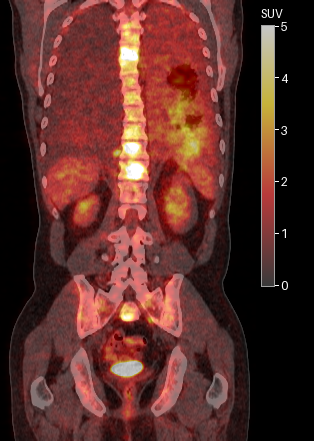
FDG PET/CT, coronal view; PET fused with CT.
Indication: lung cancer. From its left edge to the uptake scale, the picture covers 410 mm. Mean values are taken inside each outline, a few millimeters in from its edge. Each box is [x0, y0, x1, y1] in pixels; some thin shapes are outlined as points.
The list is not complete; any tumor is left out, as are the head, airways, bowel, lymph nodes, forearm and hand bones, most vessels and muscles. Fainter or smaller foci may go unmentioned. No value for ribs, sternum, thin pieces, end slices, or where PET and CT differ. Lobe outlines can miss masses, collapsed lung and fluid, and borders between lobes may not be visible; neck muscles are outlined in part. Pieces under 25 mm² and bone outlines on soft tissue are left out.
The plane lies in the back part of the trunk.
Urinary bladder: [133, 368, 141, 372]. The left kidney is at [165, 173, 197, 234], SUVmean about 2.0. The right kidney is at [73, 195, 99, 226], SUVmean about 2.3. The liver is at [48, 154, 99, 209], SUVmean about 1.9. Spleen, [174, 152, 217, 198], SUVmean about 2.1. The left deep back muscles are at [148, 266, 163, 273]. Left gluteus maximus, [211, 340, 232, 372] and [202, 422, 216, 440], SUVmean about 0.5. The right gluteus maximus is at [25, 325, 44, 374] and [40, 422, 55, 440], SUVmean about 0.5. Left gluteus medius [180, 280, 218, 361]: SUVmean about 0.6. The right gluteus medius is at [42, 280, 77, 361], SUVmean about 0.7. The left psoas is at [149, 193, 161, 239], SUVmean about 0.9. The right psoas is at [101, 188, 117, 232], SUVmean about 0.9. Left hip bone [150, 345, 186, 416]: SUVmean about 1.2. The left ilium is at [163, 274, 182, 337], SUVmean about 1.5. Right hip bone, [70, 347, 105, 416], SUVmean about 1.3. Right ilium, [73, 274, 96, 339], SUVmean about 1.7. The sacrum is at [94, 289, 121, 327] and [136, 287, 165, 327] and [120, 302, 139, 320], SUVmean about 1.8 away from the focus. The left femur is at [206, 373, 226, 406], SUVmean about 0.3. The right femur is at [31, 375, 52, 408], SUVmean about 0.3. Left scapula outline 198,0 210,0 211,12 218,26 220,59 224,66 223,83 220,89 216,89 218,82 216,36 207,9: SUVmean about 1.0. The right scapula is at outline 42,0 66,1 53,8 45,19 39,73 39,80 42,86 40,95 38,93 38,68 43,31, SUVmean about 0.9. The vertebrae (parts of 16 levels) are at [108, 0, 122, 7] and [132, 0, 145, 7] and [119, 13, 140, 29] and [120, 30, 138, 44] and [120, 45, 138, 59] and [120, 60, 136, 74] and [120, 75, 138, 89] and [122, 90, 141, 104] and [123, 105, 144, 121] and [122, 124, 146, 138] and [120, 141, 147, 157] and [118, 161, 147, 179] and [118, 182, 147, 202] and [119, 205, 145, 219] and [108, 227, 129, 254] and [131, 227, 151, 256] and [111, 244, 144, 280] and [101, 253, 107, 260] and [153, 257, 157, 262] and outline 114,268 114,273 120,281 130,278 134,283 139,281 145,272 147,280 140,283 142,285 141,292 136,292 136,289 128,280 121,292 117,292 116,283 108,282 111,279 111,272 112,270 114,271, SUVmean about 2.4 outside the foci. The right ribs are at [79, 0, 102, 8] and [113, 13, 117, 20] and [62, 17, 71, 27] and [54, 36, 61, 48] and [49, 56, 55, 67] and [46, 73, 52, 85] and [43, 96, 49, 108] and [41, 118, 47, 128] and [41, 144, 45, 155] and [42, 176, 45, 187] and [52, 208, 57, 219]. Left ribs at [158, 0, 180, 7] and [140, 13, 144, 20] and [189, 13, 198, 22] and [199, 28, 206, 38] and [203, 49, 208, 57] and [207, 66, 212, 76] and [211, 90, 217, 102] and [216, 114, 221, 127] and [219, 141, 223, 153] and [219, 175, 222, 185] and [210, 210, 214, 217].
On PET there is increased uptake at [111, 360, 141, 376], in or next to the urinary bladder (peak over SUV 5, where the scale ends).
A focus of increased uptake lies in the spine, at [123, 143, 138, 155]; peak over SUV 5, where the scale ends. There is a focus of increased uptake in the spine (peak over SUV 5, where the scale ends), at [125, 161, 143, 179]. Focal uptake at the edge of the spine, at [119, 47, 138, 65]: peak over SUV 5, where the scale ends. A focus of increased uptake lies in the sacrum, at [122, 315, 130, 318]; peak SUV 4.9 in this picture. At the edge of a vertebra, degenerative change or muscle can take up FDG; infection, inflammation or a tumor can look the same.
There is also increased uptake at [190, 143, 195, 151] and [115, 152, 118, 153] (brightest of these: peak SUV 4.5 in this picture).